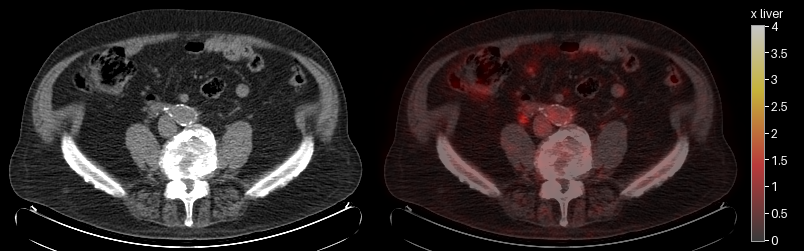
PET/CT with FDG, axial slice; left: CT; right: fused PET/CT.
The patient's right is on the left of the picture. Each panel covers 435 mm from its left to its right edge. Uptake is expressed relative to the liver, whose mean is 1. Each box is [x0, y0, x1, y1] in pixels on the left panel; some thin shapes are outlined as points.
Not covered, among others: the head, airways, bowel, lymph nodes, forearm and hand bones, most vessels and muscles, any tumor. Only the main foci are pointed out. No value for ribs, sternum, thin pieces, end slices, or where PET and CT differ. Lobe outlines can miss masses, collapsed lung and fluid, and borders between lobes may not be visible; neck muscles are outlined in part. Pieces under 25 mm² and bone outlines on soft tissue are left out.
Lower abdomen, at the iliac crests.
Aorta: [181, 106, 195, 122]. Right common iliac artery: [163, 106, 179, 117]. The inferior vena cava is at [159, 118, 176, 136]. Left deep back muscles, [195, 192, 244, 227], mean uptake 0.3 times the liver's. Right deep back muscles [126, 193, 183, 225]: mean uptake 0.3 times the liver's. The left psoas is at [220, 123, 250, 169], mean uptake 0.2 times the liver's. The right psoas is at [127, 126, 158, 170], mean uptake 0.3 times the liver's. The left ilium is at outline 309,143 312,148 311,156 297,175 266,194 248,192, mean uptake 0.4 times the liver's. Right ilium, outline 68,141 87,161 118,184 123,193 112,194 95,187 73,169 63,152 65,142, mean uptake 0.3 times the liver's. Vertebrae (parts of two levels) at [205, 129, 214, 145] and [183, 131, 208, 141] and [163, 137, 183, 179] and [189, 143, 215, 178] and [164, 179, 183, 196] and [196, 181, 208, 193] and outline 180,186 184,187 183,190 187,194 195,188 204,194 192,202 190,225 185,224 187,216 185,203 179,197 170,197.